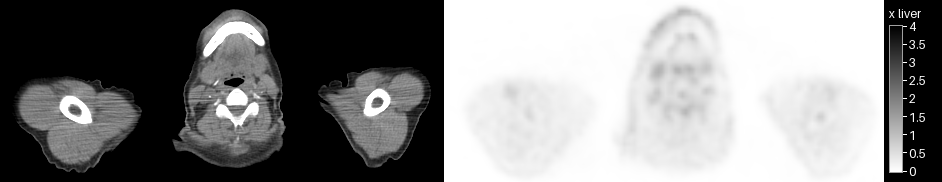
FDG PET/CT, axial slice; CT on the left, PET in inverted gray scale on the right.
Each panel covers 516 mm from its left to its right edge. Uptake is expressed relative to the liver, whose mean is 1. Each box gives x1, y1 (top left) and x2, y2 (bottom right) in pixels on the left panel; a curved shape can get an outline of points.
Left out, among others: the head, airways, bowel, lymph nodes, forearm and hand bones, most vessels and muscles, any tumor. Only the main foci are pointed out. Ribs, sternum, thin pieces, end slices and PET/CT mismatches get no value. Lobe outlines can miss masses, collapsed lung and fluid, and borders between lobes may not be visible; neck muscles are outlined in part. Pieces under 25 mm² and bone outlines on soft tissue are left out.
Level of the middle cervical spine.
On this slice:
Left deep back muscles (part): x1=247 y1=128 x2=252 y2=132
Left humerus: x1=365 y1=88 x2=390 y2=115; mean uptake 0.4 times the liver's
Right humerus: x1=59 y1=95 x2=90 y2=123; mean uptake 0.4 times the liver's
Cervical vertebrae (parts of two levels): x1=227 y1=89 x2=246 y2=104 and x1=216 y1=103 x2=257 y2=126